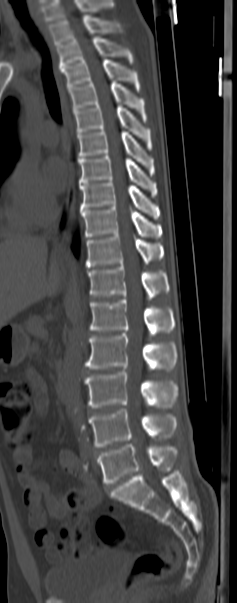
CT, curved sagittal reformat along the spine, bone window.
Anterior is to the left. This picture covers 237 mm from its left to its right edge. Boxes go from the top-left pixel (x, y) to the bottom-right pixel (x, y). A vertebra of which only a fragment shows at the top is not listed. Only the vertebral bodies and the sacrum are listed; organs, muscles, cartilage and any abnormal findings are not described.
The T1 vertebra is at (43, 3) to (61, 20). T2: (50, 22) to (71, 41). T3: (58, 43) to (81, 64). T4 at (62, 63) to (89, 83). The T5 vertebra is at (70, 85) to (97, 107). The T6 vertebra is at (75, 108) to (102, 131). T7: (79, 133) to (106, 155). T8 at (81, 159) to (111, 179). T9: (84, 183) to (114, 206). T10 at (85, 210) to (117, 235). T11: (87, 237) to (122, 264). The T12 vertebra is at (91, 268) to (125, 293). The L1 vertebra is at (92, 300) to (128, 329). L2: (90, 336) to (128, 368). L3: (88, 372) to (126, 406). L4: (92, 411) to (130, 445). L5: (99, 445) to (137, 482). The sacrum and coccyx are at (110, 471) to (201, 584).